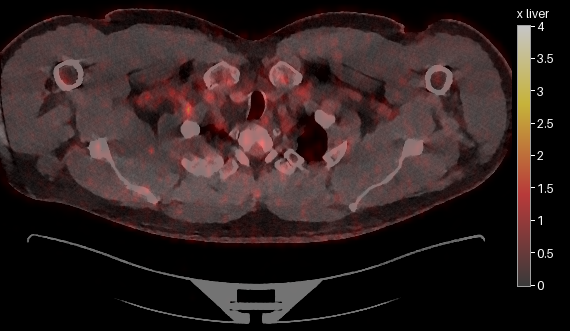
18F-FDG PET/CT, axial view; fused image.
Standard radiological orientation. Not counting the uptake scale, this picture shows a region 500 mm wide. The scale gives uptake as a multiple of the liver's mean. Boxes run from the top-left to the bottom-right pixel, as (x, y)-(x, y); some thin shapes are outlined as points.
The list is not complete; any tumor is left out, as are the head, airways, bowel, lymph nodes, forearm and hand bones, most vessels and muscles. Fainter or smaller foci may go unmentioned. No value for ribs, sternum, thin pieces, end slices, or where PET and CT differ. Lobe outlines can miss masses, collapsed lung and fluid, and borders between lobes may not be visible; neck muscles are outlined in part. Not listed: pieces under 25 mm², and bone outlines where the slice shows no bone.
The slice passes through the thoracic inlet.
The left upper lobe is at (296, 116)-(329, 160). Left thyroid lobe at (269, 93)-(278, 98). Right thyroid lobe at (230, 87)-(251, 101). Left deep back muscles, (261, 170)-(294, 204), mean uptake 0.2 times the liver's. The right deep back muscles are at (218, 168)-(253, 204), mean uptake 0.3 times the liver's. The left clavicle is at (272, 61)-(301, 86), mean uptake 0.7 times the liver's. Right clavicle (204, 61)-(238, 88): mean uptake 0.7 times the liver's. Left humerus, (425, 64)-(453, 94), mean uptake 0.4 times the liver's. Right humerus (52, 58)-(82, 89): mean uptake 0.4 times the liver's. The left scapula is at outline (408, 139) (421, 141) (421, 154) (405, 158) (397, 174) (386, 183) (368, 190) (357, 209) (351, 209) (350, 205) (364, 191) (383, 182) (399, 166), mean uptake 0.4 times the liver's. Right scapula outline (100, 138) (105, 139) (115, 169) (130, 184) (148, 190) (154, 196) (155, 203) (130, 189) (109, 163) (90, 157) (90, 142): mean uptake 0.4 times the liver's. The vertebrae (parts of two levels) are at (238, 127)-(272, 149) and (236, 152)-(248, 161) and (265, 152)-(292, 174) and (219, 161)-(238, 177), mean uptake 0.7 times the liver's. Right ribs: (180, 119)-(199, 136) and (180, 157)-(222, 175). Left ribs at (315, 110)-(334, 127) and (326, 139)-(347, 166) and (280, 150)-(305, 166).